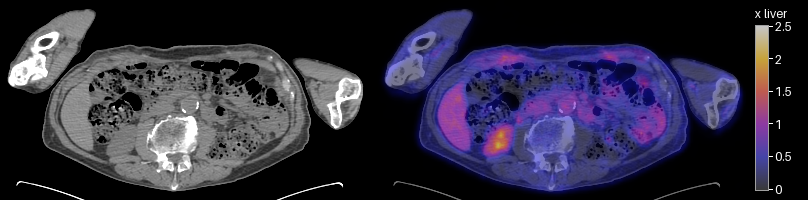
18F-FDG PET/CT, axial view; left: CT; right: fused PET/CT.
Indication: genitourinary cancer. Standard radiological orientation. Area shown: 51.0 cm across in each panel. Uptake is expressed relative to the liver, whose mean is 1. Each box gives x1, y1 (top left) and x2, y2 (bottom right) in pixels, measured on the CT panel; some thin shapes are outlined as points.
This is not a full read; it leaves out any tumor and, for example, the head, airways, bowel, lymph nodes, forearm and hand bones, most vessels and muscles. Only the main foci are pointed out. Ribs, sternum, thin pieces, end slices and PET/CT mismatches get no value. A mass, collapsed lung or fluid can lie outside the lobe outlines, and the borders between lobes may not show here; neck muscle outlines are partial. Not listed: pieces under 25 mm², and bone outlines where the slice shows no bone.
The slice passes through the abdomen.
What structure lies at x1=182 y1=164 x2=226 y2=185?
Left deep back muscles, mean uptake 0.3 times the liver's.
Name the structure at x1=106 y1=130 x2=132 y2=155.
Right kidney, mean uptake 1.5 times the liver's.
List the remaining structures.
Liver: x1=60 y1=76 x2=93 y2=151; here 1.0 times the whole liver's mean
Aorta: x1=179 y1=97 x2=196 y2=112; mean uptake 0.9 times the liver's
Vertebrae (parts of two levels): x1=152 y1=117 x2=195 y2=170 and x1=184 y1=156 x2=190 y2=165 and x1=165 y1=162 x2=173 y2=170 and x1=177 y1=163 x2=188 y2=171 and x1=172 y1=178 x2=177 y2=189; mean uptake 0.4 times the liver's
Right humerus: x1=31 y1=74 x2=41 y2=79
Inferior vena cava: x1=155 y1=102 x2=173 y2=114; mean uptake 0.8 times the liver's
Left psoas: x1=198 y1=124 x2=212 y2=156; mean uptake 0.2 times the liver's
Left humerus: x1=328 y1=78 x2=360 y2=127; mean uptake 0.2 times the liver's
Right deep back muscles: x1=119 y1=166 x2=171 y2=186; mean uptake 0.3 times the liver's
Right psoas: x1=135 y1=122 x2=152 y2=158; mean uptake 0.2 times the liver's